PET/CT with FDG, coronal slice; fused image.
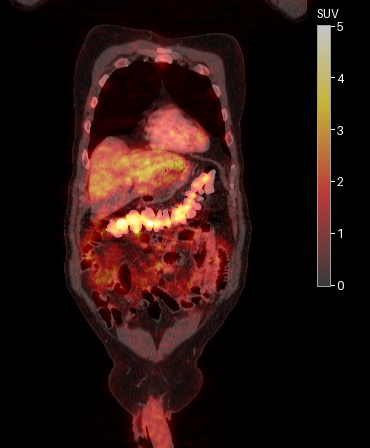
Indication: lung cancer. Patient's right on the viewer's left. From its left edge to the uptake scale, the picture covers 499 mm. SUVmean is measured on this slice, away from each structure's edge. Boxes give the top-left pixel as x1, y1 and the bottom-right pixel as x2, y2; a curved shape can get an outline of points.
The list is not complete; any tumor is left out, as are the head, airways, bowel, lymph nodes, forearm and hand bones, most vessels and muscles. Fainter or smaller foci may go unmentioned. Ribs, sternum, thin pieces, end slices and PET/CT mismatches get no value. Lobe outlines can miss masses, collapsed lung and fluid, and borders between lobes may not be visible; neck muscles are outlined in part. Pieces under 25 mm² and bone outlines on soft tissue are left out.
The plane lies in the front part of the trunk.
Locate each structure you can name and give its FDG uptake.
Gallbladder at x1=91 y1=215 x2=98 y2=220. Liver x1=89 y1=136 x2=182 y2=217: mean SUV 2.2. Lower lobe of the right lung at x1=88 y1=143 x2=95 y2=155. Middle lobe of the right lung x1=90 y1=104 x2=146 y2=143: mean SUV 0.3, well below the liver. Upper lobe of the left lung, x1=161 y1=63 x2=223 y2=137 and x1=221 y1=140 x2=228 y2=152, mean SUV 0.3, well below the liver. Upper lobe of the right lung x1=98 y1=63 x2=159 y2=105: mean SUV 0.3, well below the liver. Stomach with its contents, x1=141 y1=159 x2=191 y2=203, mean SUV 1.8, below the liver. Heart muscle at x1=190 y1=129 x2=209 y2=150. The right ventricle is at x1=146 y1=104 x2=196 y2=152, mean SUV 1.7, below the liver. Portal or splenic vein at x1=127 y1=180 x2=131 y2=184. The sternum is at x1=155 y1=48 x2=171 y2=62. Right ribs: x1=115 y1=59 x2=122 y2=65 and x1=99 y1=74 x2=107 y2=86 and x1=92 y1=97 x2=96 y2=107 and x1=84 y1=121 x2=90 y2=132 and x1=82 y1=150 x2=88 y2=165. The left ribs are at x1=212 y1=85 x2=218 y2=95 and x1=221 y1=108 x2=226 y2=119 and x1=225 y1=132 x2=231 y2=145.
There is also increased uptake at x1=118 y1=220 x2=125 y2=226, x1=146 y1=220 x2=157 y2=225 and x1=129 y1=219 x2=135 y2=223 (highest among them: peak above the display maximum of SUV 5), outside the named organs.